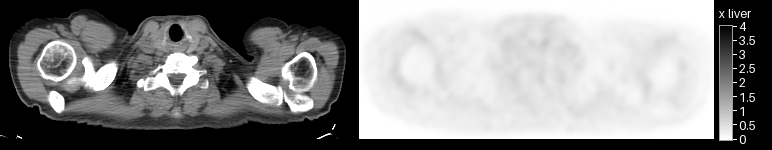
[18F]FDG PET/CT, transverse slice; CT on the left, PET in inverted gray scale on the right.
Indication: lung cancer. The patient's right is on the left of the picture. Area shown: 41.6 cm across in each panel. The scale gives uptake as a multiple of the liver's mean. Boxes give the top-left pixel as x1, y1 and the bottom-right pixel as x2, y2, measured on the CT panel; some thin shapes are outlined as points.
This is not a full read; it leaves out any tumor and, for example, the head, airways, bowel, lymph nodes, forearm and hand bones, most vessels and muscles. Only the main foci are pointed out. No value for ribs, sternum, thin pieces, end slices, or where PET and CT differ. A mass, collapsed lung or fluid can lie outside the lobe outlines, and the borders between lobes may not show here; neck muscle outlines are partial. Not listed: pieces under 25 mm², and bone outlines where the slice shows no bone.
Lower neck.
Outlined structures:
- Left thyroid lobe: x1=188 y1=36 x2=198 y2=51
- Right thyroid lobe: x1=155 y1=39 x2=164 y2=50
- Left deep back muscles (part): x1=182 y1=88 x2=203 y2=112; mean uptake 0.4 times the liver's
- Right deep back muscles (part): x1=147 y1=89 x2=170 y2=112; mean uptake 0.5 times the liver's
- Left clavicle: x1=249 y1=78 x2=282 y2=103; mean uptake 0.2 times the liver's
- Right clavicle: x1=82 y1=64 x2=114 y2=91
- Left humerus: x1=283 y1=52 x2=316 y2=93; mean uptake 0.2 times the liver's
- Right humerus: x1=37 y1=41 x2=76 y2=81; mean uptake 0.2 times the liver's
- Left scapula: x1=282 y1=85 x2=311 y2=110
- Right scapula: outline 85,58 91,63 95,71 94,74 81,86 71,87 67,85 64,82 67,78 73,75 80,77 85,73 83,63 and x1=48 y1=90 x2=63 y2=111
- Vertebrae (parts of two levels): outline 171,58 184,59 194,70 205,71 181,94 173,95 161,82 168,82 177,89 182,85 186,73 165,73 162,68 151,72 and x1=144 y1=75 x2=167 y2=90 and x1=201 y1=80 x2=207 y2=87
- Right rib: x1=137 y1=79 x2=143 y2=87